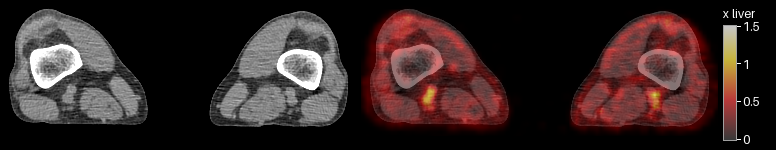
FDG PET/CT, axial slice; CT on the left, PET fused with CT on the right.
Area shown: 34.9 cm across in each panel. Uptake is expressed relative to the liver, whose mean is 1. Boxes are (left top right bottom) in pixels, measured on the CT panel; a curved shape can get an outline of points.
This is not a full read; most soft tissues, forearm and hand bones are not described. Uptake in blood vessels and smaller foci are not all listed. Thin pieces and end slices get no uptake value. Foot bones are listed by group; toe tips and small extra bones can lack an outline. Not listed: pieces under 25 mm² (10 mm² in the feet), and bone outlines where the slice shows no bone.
Thigh level.
Left femur (277 49 321 89): mean uptake 0.1 times the liver's. Right femur, (30 44 81 88), mean uptake 0.1 times the liver's.